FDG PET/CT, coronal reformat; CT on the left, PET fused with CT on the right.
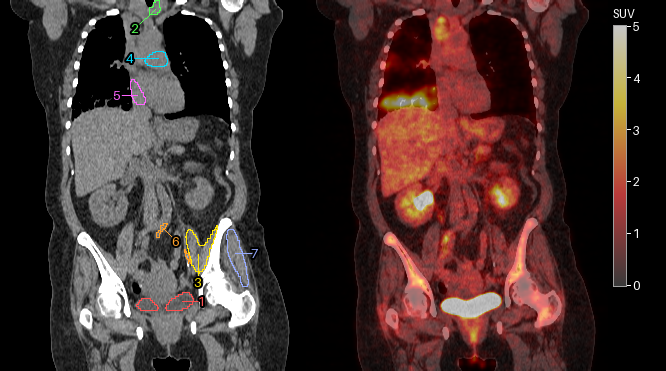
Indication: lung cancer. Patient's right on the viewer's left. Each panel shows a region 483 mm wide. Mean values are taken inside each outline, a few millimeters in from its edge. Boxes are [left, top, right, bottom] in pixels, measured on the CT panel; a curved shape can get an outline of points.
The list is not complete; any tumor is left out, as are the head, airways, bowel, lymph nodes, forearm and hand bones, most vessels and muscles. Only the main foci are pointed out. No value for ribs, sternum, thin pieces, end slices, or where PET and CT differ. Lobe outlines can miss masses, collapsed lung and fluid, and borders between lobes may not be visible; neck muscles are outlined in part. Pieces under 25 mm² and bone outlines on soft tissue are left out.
The plane lies in the middle of the trunk.
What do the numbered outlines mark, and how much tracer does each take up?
1: bladder, peak above the display maximum of SUV 5
2: left lobe of the thyroid, mean SUV 0.7, well below the liver
3: left iliopsoas muscle, mean SUV 1.1
4: pulmonary artery, mean SUV 1.3, below the liver
5: right atrium, mean SUV 1.4, below the liver
6: left iliac or femoral artery
7: left gluteus medius, mean SUV 0.9
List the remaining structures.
Left kidney: [185, 176, 213, 209]; mean SUV 2.5, above the liver
Right kidney: [88, 182, 127, 226]; mean SUV 2.3, similar to the liver
Liver: [71, 107, 153, 196]; mean SUV 2.1
Lower lobe of the left lung: [165, 73, 229, 123]; mean SUV 0.3, well below the liver
Lower lobe of the right lung: [76, 66, 129, 91]; mean SUV 0.5, well below the liver
Middle lobe of the right lung: [81, 51, 127, 78]; mean SUV 0.9, below the liver
Upper lobe of the left lung: [163, 13, 223, 93]; mean SUV 0.3, well below the liver
Upper lobe of the right lung: [83, 15, 124, 57]; mean SUV 0.5, well below the liver
Pancreas: [171, 144, 184, 153]; mean SUV 2.0, similar to the liver
Stomach with its contents: [160, 116, 197, 141]; mean SUV 1.7, below the liver
Right lobe of the thyroid: [138, 0, 148, 14]; mean SUV 1.0, below the liver
Heart muscle: outline 170,79 178,81 182,86 185,102 181,110 163,113 156,110 156,105 158,107 174,107 179,100 175,88 170,83 167,83; mean SUV 0.9, below the liver
Left atrium: [139, 73, 164, 104]; mean SUV 1.4, below the liver
Left ventricle: [158, 82, 178, 106]; mean SUV 1.3, below the liver
Aorta: [156, 172, 171, 222] and [140, 30, 162, 51]; mean SUV 1.4, below the liver
Right iliac artery: outline 156,221 162,221 162,224 160,224 157,228 146,231 144,235 141,236 139,243 135,244 137,234 140,230 150,227 and [130, 255, 133, 263]
Left iliac vein: [189, 266, 194, 273]
Right iliac vein: [128, 262, 133, 273]
Right common iliac vein: [144, 221, 149, 228]
IVC: [137, 144, 155, 222] and [131, 99, 150, 130]; mean SUV 1.4, below the liver
Right gluteus maximus: [89, 349, 96, 359]
Right gluteus medius: [73, 249, 89, 308]; mean SUV 0.8
Left gluteus minimus: outline 222,238 226,244 228,265 239,281 239,288 236,288 232,279 224,273 221,257 219,256 219,244; mean SUV 0.9
Right gluteus minimus: [86, 249, 99, 306]; mean SUV 0.8
Right iliopsoas muscle: [97, 221, 132, 276]; mean SUV 0.9
Left iliac bone and acetabulum: outline 223,217 228,217 230,221 229,226 223,230 218,244 218,269 222,272 225,280 213,280 203,290 204,303 203,306 199,306 200,277 210,258 210,249 215,241 219,221; mean SUV 2.1
Left ischiopubic ramus: [191, 320, 195, 333]
Right iliac bone and acetabulum: outline 79,232 88,234 110,266 110,269 120,279 126,294 129,316 123,314 123,305 118,303 113,295 102,295 99,291 102,277 97,260 90,249 76,239; mean SUV 2.0
Right ischiopubic ramus: [136, 328, 141, 338]
Right ischium: [116, 313, 120, 318]
Left clavicle: [177, 0, 185, 3]
Left femur: [206, 277, 254, 327]; mean SUV 1.4
Right femur: [97, 292, 120, 316] and [79, 309, 91, 329]; mean SUV 1.1
Left humerus: [221, 0, 243, 12]; mean SUV 0.9
Right ribs: [107, 9, 117, 14] and [89, 19, 94, 23] and [81, 32, 86, 36] and [78, 47, 82, 51] and [74, 62, 78, 68] and [73, 79, 77, 87] and [67, 97, 71, 106] and [65, 120, 69, 126] and [67, 146, 69, 153]
Left ribs: [181, 11, 193, 14] and [205, 19, 211, 23] and [216, 32, 221, 38] and [219, 45, 223, 50] and [223, 60, 226, 68] and [226, 79, 229, 85] and [227, 97, 231, 108] and [231, 122, 234, 130] and [230, 150, 233, 158]
Increased uptake in or close to the bladder lies at [135, 292, 194, 318]; peak above the display maximum of SUV 5. On PET there is increased uptake at [189, 189, 199, 205], in or next to the left kidney (peak above the display maximum of SUV 5). On PET there is increased uptake at [107, 191, 126, 211], in or next to the right kidney (peak above the display maximum of SUV 5).
Increased uptake in the right lung field covers [75, 92, 129, 106] (peak above the display maximum of SUV 5). A focus of increased uptake lies in the chest, right of the midline, at [132, 17, 137, 25]; SUV up to 4.1 here. Focal uptake in the chest, right of the midline, at [130, 28, 137, 38]: SUV up to 3.3 here.